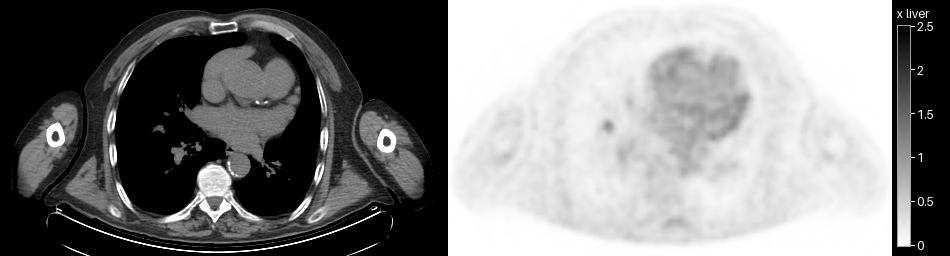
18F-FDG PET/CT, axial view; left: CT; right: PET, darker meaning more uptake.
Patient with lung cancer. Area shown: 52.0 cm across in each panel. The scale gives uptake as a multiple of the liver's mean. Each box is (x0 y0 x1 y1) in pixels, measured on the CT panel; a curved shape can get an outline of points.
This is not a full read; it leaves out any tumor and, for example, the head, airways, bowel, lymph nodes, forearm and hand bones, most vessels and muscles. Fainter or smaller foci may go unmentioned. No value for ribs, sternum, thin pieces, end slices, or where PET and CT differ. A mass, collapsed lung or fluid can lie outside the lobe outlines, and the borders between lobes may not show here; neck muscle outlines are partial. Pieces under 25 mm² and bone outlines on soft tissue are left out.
The slice passes through the chest.
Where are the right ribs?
At (118 67 132 92) and (108 111 114 132) and (110 145 116 166) and (117 183 132 210) and outline 198,194 201,198 200,201 185,217 177,220 166,220 166,218 184,209.
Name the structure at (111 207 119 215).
Right scapula.
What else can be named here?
Right humerus: (46 123 64 146); mean uptake 0.2 times the liver's
Aorta: (224 61 260 96) and (228 154 250 177); mean uptake 0.8 times the liver's
Left scapula: (309 208 324 221)
Sternum: (212 22 237 33)
Right upper lobe: (215 33 245 46)
Right lower lobe: (117 128 223 214); mean uptake 0.3 times the liver's
Right deep back muscles: (176 214 209 230); mean uptake 0.4 times the liver's
Left lower lobe: (235 145 315 214); mean uptake 0.2 times the liver's
Vertebrae (parts of two levels): (200 167 228 197) and (200 201 208 207) and (221 201 228 207) and (202 206 230 221)
Left deep back muscles: (219 214 253 233); mean uptake 0.6 times the liver's
Right atrium: (201 54 232 96); mean uptake 0.8 times the liver's
Junction of the right ventricular outflow tract and the main pulmonary artery: (264 59 291 96); mean uptake 0.8 times the liver's
Left humerus: (377 129 395 152); mean uptake 0.1 times the liver's
Right middle lobe: (115 36 223 137); mean uptake 0.2 times the liver's
Left ribs: (318 84 326 114) and (320 131 327 150) and (315 164 323 184) and outline 231,194 233,199 245,211 256,216 258,218 257,220 243,217 228,200 228,197 and (289 197 310 220)
Left atrium: (211 106 273 145); mean uptake 0.8 times the liver's
Left upper lobe: (268 36 319 149); mean uptake 0.2 times the liver's